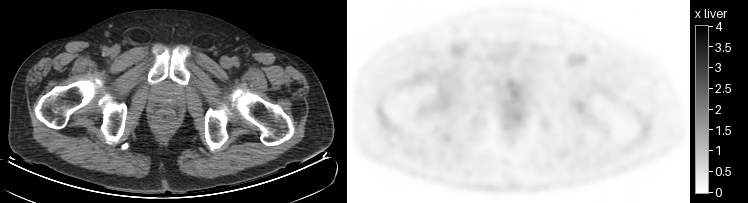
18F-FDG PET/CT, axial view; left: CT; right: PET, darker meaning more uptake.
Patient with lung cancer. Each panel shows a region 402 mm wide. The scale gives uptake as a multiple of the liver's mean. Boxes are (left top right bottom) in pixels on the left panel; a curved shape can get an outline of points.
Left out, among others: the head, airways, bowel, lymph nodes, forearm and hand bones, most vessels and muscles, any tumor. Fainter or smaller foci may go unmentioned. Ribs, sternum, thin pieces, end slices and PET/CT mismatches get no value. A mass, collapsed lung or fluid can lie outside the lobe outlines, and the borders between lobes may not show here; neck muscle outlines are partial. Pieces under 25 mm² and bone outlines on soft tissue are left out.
Pelvic level.
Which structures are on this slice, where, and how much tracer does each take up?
| Structure | Location | Uptake |
|---|---|---|
| left femoral artery | (232 57 238 64) | - |
| right femoral artery | (102 47 109 54) | - |
| left femoral vein | (221 57 230 66) | - |
| right femoral vein | (111 47 117 53) | - |
| left gluteus maximus | (180 144 275 176) | about 0.3 x liver |
| right gluteus maximus | (36 129 147 176) | about 0.4 x liver |
| left iliopsoas muscle | (245 68 267 93) | about 0.3 x liver |
| right iliopsoas muscle | (72 56 94 73) | about 0.4 x liver |
| left ischium | (205 109 227 150) | about 0.3 x liver |
| left body of the pubic bone | (170 48 189 85) | about 0.5 x liver |
| right ischium | (101 101 126 144) and (122 144 126 148) | about 0.4 x liver |
| right body of the pubic bone | (148 50 168 83) | about 0.5 x liver |
| left femur | (232 88 293 145) | about 0.2 x liver |
| right femur | (35 78 101 128) | about 0.3 x liver |